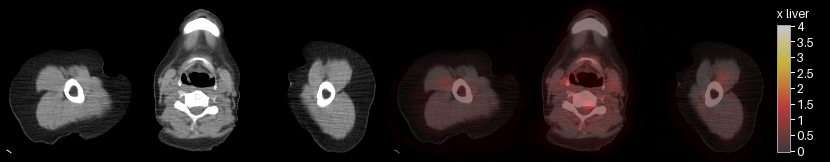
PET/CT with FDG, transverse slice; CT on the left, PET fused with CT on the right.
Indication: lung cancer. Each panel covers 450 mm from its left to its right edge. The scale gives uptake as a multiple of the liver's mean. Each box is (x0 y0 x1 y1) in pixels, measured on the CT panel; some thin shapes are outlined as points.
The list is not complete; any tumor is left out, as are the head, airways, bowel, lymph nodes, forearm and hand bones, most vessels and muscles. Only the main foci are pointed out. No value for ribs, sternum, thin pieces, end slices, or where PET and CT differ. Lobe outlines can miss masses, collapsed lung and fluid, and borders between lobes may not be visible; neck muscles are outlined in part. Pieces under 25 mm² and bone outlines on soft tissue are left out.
Level of the middle cervical spine.
Anatomy and uptake:
- Left deep back muscles (part): (201 123 209 130)
- Left humerus: (318 81 334 106); mean uptake 0.3 times the liver's
- Right humerus: (64 79 83 102); mean uptake 0.4 times the liver's
- Cervical vertebrae (parts of two levels): (179 91 207 105) and outline 186,98 192,105 186,108 194,116 201,115 210,107 216,107 217,110 213,113 207,112 196,119 192,118 184,110 175,106 177,101 185,105